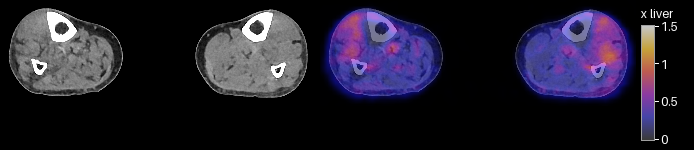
PET/CT with FDG, transverse slice; CT on the left, PET fused with CT on the right.
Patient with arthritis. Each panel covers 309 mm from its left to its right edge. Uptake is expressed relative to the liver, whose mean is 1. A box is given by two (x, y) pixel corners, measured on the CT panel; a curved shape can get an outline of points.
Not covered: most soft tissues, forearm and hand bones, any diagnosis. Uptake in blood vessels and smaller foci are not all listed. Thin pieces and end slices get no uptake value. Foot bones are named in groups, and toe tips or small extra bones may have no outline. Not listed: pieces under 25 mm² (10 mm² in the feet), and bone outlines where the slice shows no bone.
The slice passes through the lower legs.
Left fibula at (270, 62)-(285, 77). Right fibula: (32, 58)-(47, 74). The left tibia is at (243, 12)-(272, 41), mean uptake 0.2 times the liver's. Right tibia (46, 12)-(76, 41): mean uptake 0.2 times the liver's.